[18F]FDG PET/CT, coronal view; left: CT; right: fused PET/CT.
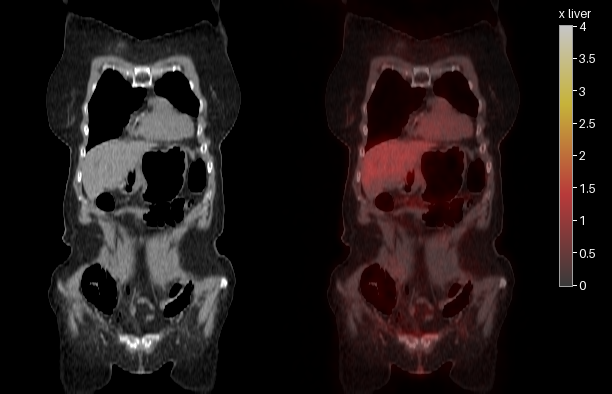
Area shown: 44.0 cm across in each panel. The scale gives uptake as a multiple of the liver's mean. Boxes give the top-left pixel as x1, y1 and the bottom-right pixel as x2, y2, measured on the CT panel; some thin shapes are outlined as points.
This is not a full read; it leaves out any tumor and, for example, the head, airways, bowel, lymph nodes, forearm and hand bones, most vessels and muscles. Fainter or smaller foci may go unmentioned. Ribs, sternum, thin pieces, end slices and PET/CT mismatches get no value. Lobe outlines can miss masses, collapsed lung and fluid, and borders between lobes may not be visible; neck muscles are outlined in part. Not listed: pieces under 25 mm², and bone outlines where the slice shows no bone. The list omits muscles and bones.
The plane lies in the front part of the trunk.
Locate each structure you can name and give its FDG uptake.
Liver x1=82 y1=141 x2=156 y2=199: mean uptake on this slice 0.9 times the whole liver's mean. Right middle lobe x1=87 y1=106 x2=135 y2=149: mean uptake 0.2 times the liver's. Left upper lobe, x1=155 y1=72 x2=198 y2=115, mean uptake 0.2 times the liver's. Right upper lobe x1=89 y1=69 x2=145 y2=105: mean uptake 0.2 times the liver's. Stomach x1=119 y1=144 x2=187 y2=199: mean uptake 0.3 times the liver's. The myocardium is at x1=170 y1=116 x2=193 y2=140. Left ventricle x1=176 y1=122 x2=189 y2=137: mean uptake 0.5 times the liver's. Right ventricle x1=138 y1=97 x2=176 y2=140: mean uptake 0.6 times the liver's.